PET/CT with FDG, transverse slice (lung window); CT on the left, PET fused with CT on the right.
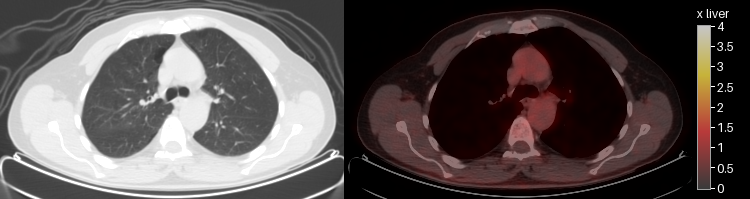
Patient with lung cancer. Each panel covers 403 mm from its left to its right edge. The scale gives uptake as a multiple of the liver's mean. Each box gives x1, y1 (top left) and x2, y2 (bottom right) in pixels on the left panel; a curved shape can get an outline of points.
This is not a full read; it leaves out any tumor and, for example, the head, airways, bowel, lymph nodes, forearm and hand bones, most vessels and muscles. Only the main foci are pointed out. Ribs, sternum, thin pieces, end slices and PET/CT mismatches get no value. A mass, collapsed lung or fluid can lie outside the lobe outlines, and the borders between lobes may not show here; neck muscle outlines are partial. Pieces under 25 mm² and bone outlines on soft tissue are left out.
Chest.
Lower lobe of the left lung x1=194 y1=113 x2=273 y2=157: about 0.2 x liver. Lower lobe of the right lung, outline 171,104 171,112 164,118 152,140 127,157 108,157 89,139 95,134 152,122, about 0.2 x liver. Upper lobe of the left lung x1=181 y1=28 x2=277 y2=121: about 0.1 x liver. Upper lobe of the right lung, x1=81 y1=35 x2=175 y2=136, about 0.2 x liver. The aorta is at x1=168 y1=49 x2=200 y2=81 and x1=180 y1=100 x2=208 y2=130, about 0.7 x liver. The left paraspinal muscles are at x1=177 y1=158 x2=204 y2=174, about 0.3 x liver. Right paraspinal muscles x1=141 y1=159 x2=169 y2=173: about 0.3 x liver. The left scapula is at outline 295,124 300,125 301,128 287,140 283,149 274,156 264,157 257,161 250,168 247,177 243,177 241,172 243,169 258,158 277,152 283,146. The right scapula is at outline 52,121 57,123 65,148 74,156 87,160 103,174 103,177 95,177 95,173 88,163 73,157 63,148 59,137 49,128 48,125. Sternum: x1=161 y1=20 x2=188 y2=33. Vertebra x1=155 y1=118 x2=190 y2=159: about 0.7 x liver. The right ribs are at x1=118 y1=33 x2=134 y2=46 and x1=80 y1=85 x2=88 y2=100 and x1=75 y1=116 x2=80 y2=127 and x1=81 y1=137 x2=90 y2=150 and x1=96 y1=156 x2=116 y2=168. Left ribs: x1=264 y1=70 x2=274 y2=85 and x1=279 y1=101 x2=284 y2=116 and x1=271 y1=124 x2=279 y2=139 and x1=243 y1=147 x2=263 y2=162.